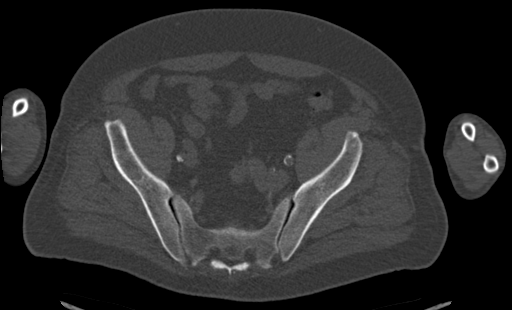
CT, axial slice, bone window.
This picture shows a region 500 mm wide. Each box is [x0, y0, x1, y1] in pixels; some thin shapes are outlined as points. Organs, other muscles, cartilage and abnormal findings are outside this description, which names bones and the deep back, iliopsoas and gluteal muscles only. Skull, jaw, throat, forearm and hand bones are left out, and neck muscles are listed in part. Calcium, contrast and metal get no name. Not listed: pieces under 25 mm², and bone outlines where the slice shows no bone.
The slice passes through the pelvis.
Labeled structures:
- Left iliac bone: outline 348,131 357,133 362,142 359,161 350,182 325,203 290,258 281,258 278,242 294,207 292,196 301,183 337,156
- Right iliac bone: outline 106,120 123,123 137,155 173,193 168,205 179,227 182,262 164,249 140,196 117,169 104,127
- Sacrum: [174, 196, 288, 275]
- Right paraspinal muscles: [197, 263, 222, 275]
- Left gluteus maximus: [289, 230, 402, 270]
- Right gluteus maximus: outline 67,213 105,217 136,231 163,251 170,259 171,267 157,266 130,250 71,232 64,224 64,214
- Left gluteus medius: [315, 157, 408, 233]
- Right gluteus medius: outline 78,137 86,140 94,169 102,182 142,211 145,224 140,226 113,212 77,210 64,204 61,188 71,161 71,143
- Left gluteus minimus: outline 371,145 380,146 387,158 370,187 347,201 331,204 332,197 354,181
- Right gluteus minimus: outline 94,126 102,130 106,152 133,188 136,199 115,189 101,172 87,139 87,133
- Left iliopsoas muscle: [295, 114, 368, 178]
- Right iliopsoas muscle: [109, 106, 173, 175]